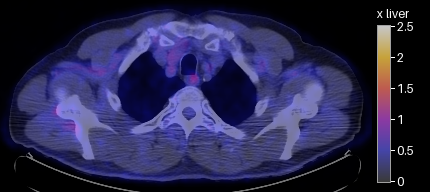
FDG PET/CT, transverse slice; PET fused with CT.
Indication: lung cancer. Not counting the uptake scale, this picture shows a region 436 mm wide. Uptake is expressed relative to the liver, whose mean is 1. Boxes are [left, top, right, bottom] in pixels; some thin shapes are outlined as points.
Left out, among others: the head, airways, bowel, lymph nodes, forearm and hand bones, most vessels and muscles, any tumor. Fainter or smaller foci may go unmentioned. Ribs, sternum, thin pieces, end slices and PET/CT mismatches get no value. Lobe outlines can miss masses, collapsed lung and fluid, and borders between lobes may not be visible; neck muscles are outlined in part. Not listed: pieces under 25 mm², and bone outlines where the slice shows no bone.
The slice passes through the chest.
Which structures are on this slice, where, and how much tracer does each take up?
Anatomy and uptake:
- Left upper lobe: [203, 61, 254, 124]; mean uptake 0.2 times the liver's
- Right upper lobe: [119, 53, 182, 120]; mean uptake 0.2 times the liver's
- Left deep back muscles: [191, 128, 214, 153]; mean uptake 0.3 times the liver's
- Right deep back muscles: [157, 125, 183, 152]; mean uptake 0.4 times the liver's
- Left clavicle: [205, 38, 221, 51]
- Right clavicle: [158, 34, 173, 45]
- Left humerus: [298, 82, 322, 106]
- Right humerus: [56, 90, 74, 102]
- Left scapula: outline 297,94 306,103 315,105 317,110 312,116 298,121 299,136 290,156 284,158 282,154 287,139 286,130 278,126 268,127 274,121 275,113 288,106; mean uptake 0.3 times the liver's
- Right scapula: outline 74,96 93,110 97,121 105,126 89,129 87,137 92,154 89,158 83,155 76,136 75,122 61,117 57,112 57,105 61,100; mean uptake 0.4 times the liver's
- Sternum: [164, 22, 216, 39]
- Vertebrae (parts of two levels): [175, 86, 201, 98] and outline 186,101 198,102 201,113 213,122 216,130 212,131 198,124 186,136 184,128 177,122 160,127 162,121 179,104
- Right ribs: outline 137,45 144,51 124,72 120,73 119,69 122,63 and [108, 92, 120, 110] and outline 172,98 175,101 173,108 161,118 155,127 143,132 133,132 135,127 157,116 168,106
- Left ribs: outline 236,51 242,56 243,62 256,76 256,82 252,81 236,62 234,56 and [254, 100, 266, 116] and outline 205,100 207,100 210,109 223,122 240,131 243,135 237,138 217,129 214,118 204,112 203,102